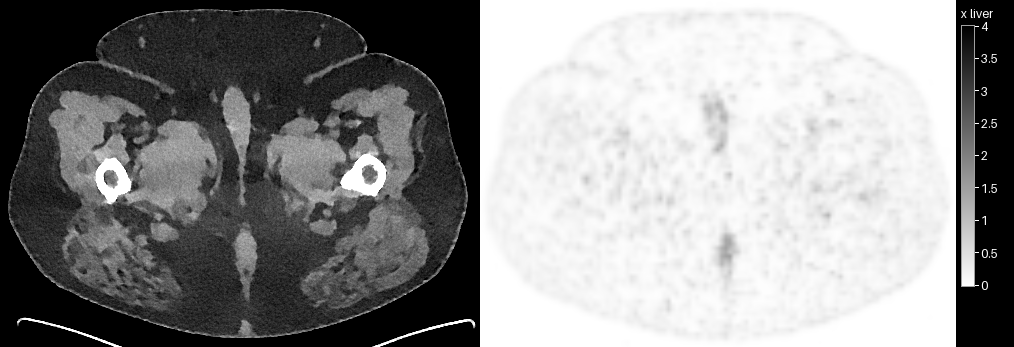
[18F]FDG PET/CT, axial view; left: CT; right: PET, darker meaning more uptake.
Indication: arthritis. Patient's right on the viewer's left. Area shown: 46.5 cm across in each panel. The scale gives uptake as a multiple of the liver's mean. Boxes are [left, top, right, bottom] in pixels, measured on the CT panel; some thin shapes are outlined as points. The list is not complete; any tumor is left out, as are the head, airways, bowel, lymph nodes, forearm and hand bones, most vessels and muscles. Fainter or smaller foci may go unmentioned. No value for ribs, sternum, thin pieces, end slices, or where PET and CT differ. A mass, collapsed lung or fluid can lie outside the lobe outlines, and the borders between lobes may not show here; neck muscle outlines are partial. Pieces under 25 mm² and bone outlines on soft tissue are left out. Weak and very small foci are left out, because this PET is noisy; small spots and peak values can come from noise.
Level of the upper thighs, below the pelvic bones.
Left gluteus maximus [310, 208, 420, 302]: about 0.2 x liver. The right gluteus maximus is at [70, 219, 174, 305], about 0.1 x liver. Left femur [342, 153, 385, 195]: about 0.3 x liver. Right femur [95, 158, 129, 201]: about 0.3 x liver.